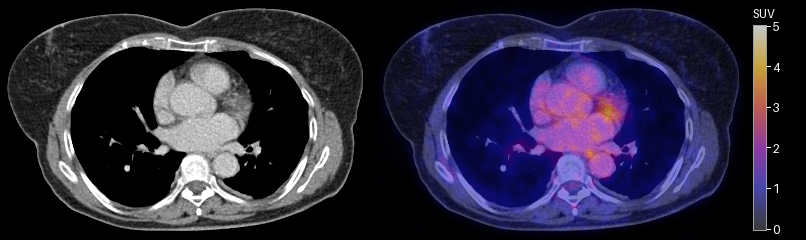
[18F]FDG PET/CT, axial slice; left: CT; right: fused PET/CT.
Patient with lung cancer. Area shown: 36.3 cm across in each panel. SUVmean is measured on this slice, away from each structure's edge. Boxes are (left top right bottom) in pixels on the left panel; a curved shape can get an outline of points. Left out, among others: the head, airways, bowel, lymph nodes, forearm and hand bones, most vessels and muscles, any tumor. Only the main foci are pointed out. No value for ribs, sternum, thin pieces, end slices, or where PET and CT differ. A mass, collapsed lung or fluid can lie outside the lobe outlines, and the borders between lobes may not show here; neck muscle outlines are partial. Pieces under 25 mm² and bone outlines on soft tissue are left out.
Chest.
On this slice:
- Left lower lobe: (225 125 307 198); SUVmean 0.7
- Right lower lobe: (71 104 172 206); SUVmean 0.6
- Right middle lobe: (76 51 166 132); SUVmean 0.6
- Left upper lobe: (211 51 307 139); SUVmean 0.5
- Right upper lobe: (125 48 187 69)
- Myocardium: (227 93 247 110)
- Left atrium: (170 114 233 149); SUVmean 2.1
- Right atrium: (151 74 172 116); SUVmean 1.8
- Right ventricle: (190 62 230 93); SUVmean 1.8
- Aorta: (170 82 210 115) and (213 153 238 176); SUVmean 2.1
- Left deep back muscles: (204 199 236 215); SUVmean 0.9
- Right deep back muscles: (164 201 193 216); SUVmean 0.8
- Left scapula: (298 147 328 191)
- Right scapula: (60 162 76 181)
- Sternum: (167 39 208 50)
- Vertebrae (parts of two levels): (182 156 210 183) and (202 188 212 193) and (182 193 213 206)
- Right ribs: (112 44 127 53) and (67 85 81 109) and (65 133 73 158) and (82 174 121 212) and (151 181 181 209)
- Left ribs: (257 53 289 72) and (302 90 313 106) and (310 119 315 139) and (279 159 306 198) and (211 178 240 202)